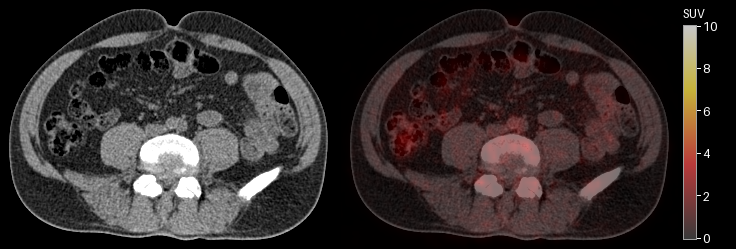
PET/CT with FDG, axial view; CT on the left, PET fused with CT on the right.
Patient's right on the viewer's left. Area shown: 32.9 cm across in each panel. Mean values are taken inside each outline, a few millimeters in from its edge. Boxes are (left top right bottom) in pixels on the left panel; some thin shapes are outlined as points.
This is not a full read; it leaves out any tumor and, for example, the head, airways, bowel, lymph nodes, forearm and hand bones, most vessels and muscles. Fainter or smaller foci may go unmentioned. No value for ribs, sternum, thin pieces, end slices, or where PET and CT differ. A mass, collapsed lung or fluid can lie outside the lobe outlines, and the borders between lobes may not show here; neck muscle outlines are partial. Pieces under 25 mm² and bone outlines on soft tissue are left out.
Lower abdomen, at the iliac crests.
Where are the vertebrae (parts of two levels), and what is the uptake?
At (141 135 198 163) and (133 175 154 190) and (179 178 200 197) and (142 184 160 197) and (176 185 192 197); mean SUV 1.5.
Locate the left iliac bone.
Outline 279,167 281,169 278,177 254,193 249,200 239,197 239,191 253,179.
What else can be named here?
Left paraspinal muscles: (172 193 237 232); mean SUV 0.6
Right psoas muscle: (101 123 142 167); mean SUV 0.7
Left common iliac artery: (177 119 186 132)
Right paraspinal muscles: (87 186 159 229); mean SUV 0.6
Right common iliac artery: (166 117 176 128)
Left psoas muscle: (198 129 236 168); mean SUV 0.8